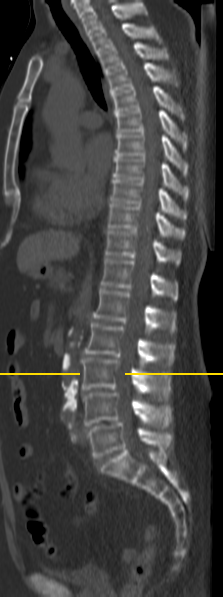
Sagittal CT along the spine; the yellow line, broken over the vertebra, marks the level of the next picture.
The line runs through the body of L3.
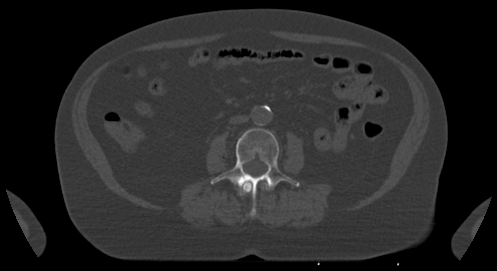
CT, axial slice, bone window.
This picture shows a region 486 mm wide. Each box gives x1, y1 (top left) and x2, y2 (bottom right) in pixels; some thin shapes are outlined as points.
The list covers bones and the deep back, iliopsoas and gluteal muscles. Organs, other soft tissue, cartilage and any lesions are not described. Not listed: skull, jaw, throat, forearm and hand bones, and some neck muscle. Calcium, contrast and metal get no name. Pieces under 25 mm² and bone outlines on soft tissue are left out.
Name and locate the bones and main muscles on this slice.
[{"structure": "part of L2", "location": "x1=243 y1=182 x2=250 y2=190"}, {"structure": "L3", "location": "outline 255,128 274,136 276,167 297,185 283,179 270,189 265,178 259,180 254,214 251,215 252,183 249,180 240,186 228,178 216,182 211,180 235,166 237,140"}, {"structure": "left paraspinal muscles", "location": "x1=260 y1=187 x2=319 y2=226"}, {"structure": "right paraspinal muscles", "location": "x1=186 y1=185 x2=248 y2=224"}, {"structure": "left psoas muscle", "location": "x1=285 y1=134 x2=302 y2=172"}, {"structure": "right psoas muscle", "location": "x1=208 y1=136 x2=227 y2=170"}]